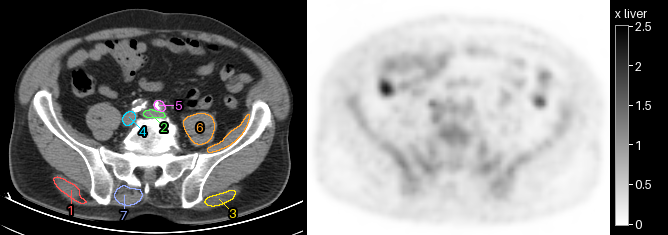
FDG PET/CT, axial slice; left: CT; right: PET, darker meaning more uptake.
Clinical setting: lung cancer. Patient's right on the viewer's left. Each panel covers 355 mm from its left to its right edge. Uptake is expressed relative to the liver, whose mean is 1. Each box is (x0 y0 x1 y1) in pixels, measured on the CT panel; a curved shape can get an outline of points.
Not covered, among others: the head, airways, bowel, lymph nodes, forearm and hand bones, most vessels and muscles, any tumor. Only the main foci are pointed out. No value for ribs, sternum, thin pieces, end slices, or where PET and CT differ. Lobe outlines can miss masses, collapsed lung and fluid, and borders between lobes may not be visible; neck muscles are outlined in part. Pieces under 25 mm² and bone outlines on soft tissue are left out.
Pelvic level.
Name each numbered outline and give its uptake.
1: right gluteus maximus, mean uptake 0.2 times the liver's
2: left common iliac vein
3: left gluteus maximus
4: right common iliac vein
5: left common iliac artery
6: left psoas and iliacus, mean uptake 0.3 times the liver's
7: right deep back muscles, mean uptake 0.3 times the liver's
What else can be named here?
Right common iliac artery: (132 98 147 111)
Left deep back muscles: (153 187 176 206); mean uptake 0.3 times the liver's
Left gluteus medius: outline 267,131 271,134 268,148 252,171 222,189 207,189 210,177 222,163 249,147; mean uptake 0.2 times the liver's
Right gluteus medius: (30 120 89 183); mean uptake 0.3 times the liver's
Right psoas: (88 104 120 138); mean uptake 0.4 times the liver's
Right iliacus: outline 56,107 58,107 61,118 71,129 93,140 95,143 87,144 75,138 60,123 56,115
Left ilium: outline 258,101 263,102 269,110 269,124 253,141 220,160 207,175 200,200 190,207 184,207 181,197 183,183 195,168 199,156 217,153 231,146 246,130 253,106; mean uptake 0.7 times the liver's
Right ilium: outline 43,90 50,94 52,110 65,132 77,142 98,150 99,158 112,182 107,203 99,203 91,195 92,179 84,158 53,133 38,114 34,97; mean uptake 0.8 times the liver's
Sacrum: (100 148 196 188); mean uptake 0.8 times the liver's
Vertebra: (124 123 176 152); mean uptake 1.0 times the liver's
There is also increased uptake at (76 85 81 92) (peak uptake 2.3 times the liver's mean), outside the named organs.